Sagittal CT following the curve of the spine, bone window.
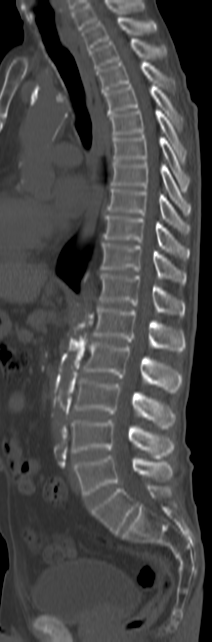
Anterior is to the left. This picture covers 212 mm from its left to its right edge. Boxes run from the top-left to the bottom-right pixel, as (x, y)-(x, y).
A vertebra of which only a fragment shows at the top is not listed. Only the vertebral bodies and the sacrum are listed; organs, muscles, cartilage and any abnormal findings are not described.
The vertebral bodies shown are:
T1: (73, 6)-(95, 27)
T2: (83, 25)-(107, 45)
T3: (92, 45)-(117, 66)
T4: (99, 66)-(127, 86)
T5: (106, 89)-(136, 112)
T6: (111, 112)-(142, 134)
T7: (114, 138)-(147, 160)
T8: (112, 165)-(147, 185)
T9: (109, 190)-(145, 212)
T10: (106, 216)-(143, 239)
T11: (104, 246)-(141, 269)
T12: (101, 276)-(139, 301)
L1: (96, 309)-(135, 338)
L2: (86, 342)-(128, 374)
L3: (75, 380)-(119, 411)
L4: (72, 420)-(113, 451)
L5: (75, 458)-(116, 493)
Sacrum and coccyx: (92, 486)-(196, 632)